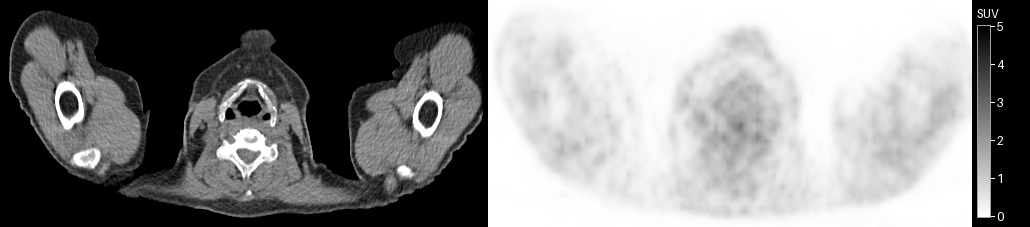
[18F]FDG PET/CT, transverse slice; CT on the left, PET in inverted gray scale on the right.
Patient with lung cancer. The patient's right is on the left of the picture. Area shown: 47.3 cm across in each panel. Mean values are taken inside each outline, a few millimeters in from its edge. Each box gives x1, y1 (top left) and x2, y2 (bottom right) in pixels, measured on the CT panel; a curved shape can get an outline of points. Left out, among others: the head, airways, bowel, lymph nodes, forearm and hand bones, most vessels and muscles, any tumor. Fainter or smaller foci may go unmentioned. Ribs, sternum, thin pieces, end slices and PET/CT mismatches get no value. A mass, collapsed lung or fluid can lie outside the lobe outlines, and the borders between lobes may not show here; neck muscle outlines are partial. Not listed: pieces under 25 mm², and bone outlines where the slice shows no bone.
The slice passes through the middle of the neck.
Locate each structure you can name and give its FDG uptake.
The left paraspinal muscles (part) are at x1=255 y1=169 x2=275 y2=191, mean SUV 1.0. Right paraspinal muscles (part) at x1=210 y1=170 x2=231 y2=188. Left humerus, x1=413 y1=91 x2=441 y2=137, mean SUV 0.6. Right humerus x1=55 y1=81 x2=83 y2=130: mean SUV 0.4. Left scapula: x1=398 y1=166 x2=413 y2=177. The right scapula is at x1=71 y1=149 x2=99 y2=167, mean SUV 0.8. The cervical vertebrae (parts of two levels) are at x1=240 y1=129 x2=259 y2=137 and outline 238,133 250,144 262,135 267,147 275,144 277,156 258,163 248,176 243,177 231,159 216,156 223,141 234,143 233,137, mean SUV 1.5.